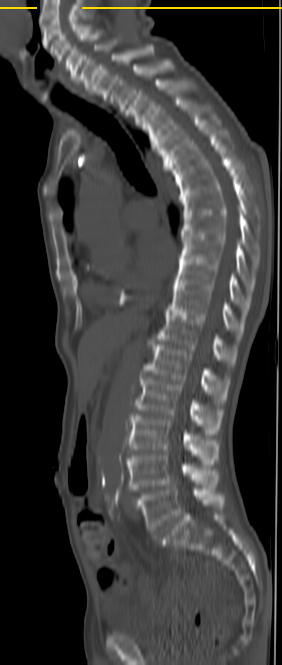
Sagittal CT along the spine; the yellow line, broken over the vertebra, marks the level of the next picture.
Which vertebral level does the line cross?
The slice is at C2.
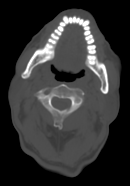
CT, axial slice, bone window.
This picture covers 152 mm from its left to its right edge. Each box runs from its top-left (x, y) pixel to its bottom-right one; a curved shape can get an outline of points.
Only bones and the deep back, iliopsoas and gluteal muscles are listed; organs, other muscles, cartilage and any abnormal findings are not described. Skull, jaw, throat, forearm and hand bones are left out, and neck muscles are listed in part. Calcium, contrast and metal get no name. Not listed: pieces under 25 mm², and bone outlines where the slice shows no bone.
On this slice:
C2 vertebra: (36, 85) to (83, 128)